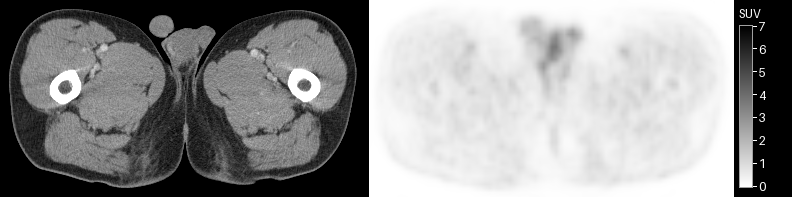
[18F]FDG PET/CT, transverse slice; left: CT; right: PET, darker meaning more uptake.
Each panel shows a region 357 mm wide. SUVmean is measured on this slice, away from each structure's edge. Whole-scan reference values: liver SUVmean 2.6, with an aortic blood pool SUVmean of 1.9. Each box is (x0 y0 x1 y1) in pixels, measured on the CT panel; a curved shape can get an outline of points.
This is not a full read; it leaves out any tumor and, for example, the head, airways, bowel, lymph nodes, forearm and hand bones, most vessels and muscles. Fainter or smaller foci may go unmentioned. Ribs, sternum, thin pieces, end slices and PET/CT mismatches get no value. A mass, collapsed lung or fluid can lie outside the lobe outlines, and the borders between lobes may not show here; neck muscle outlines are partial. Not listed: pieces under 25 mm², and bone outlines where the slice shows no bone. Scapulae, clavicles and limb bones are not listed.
Level of the upper thighs, below the pelvic bones.
Left gluteus maximus, (255 115 317 165), mean SUV 0.6. Right gluteus maximus (50 117 124 170): mean SUV 0.5.